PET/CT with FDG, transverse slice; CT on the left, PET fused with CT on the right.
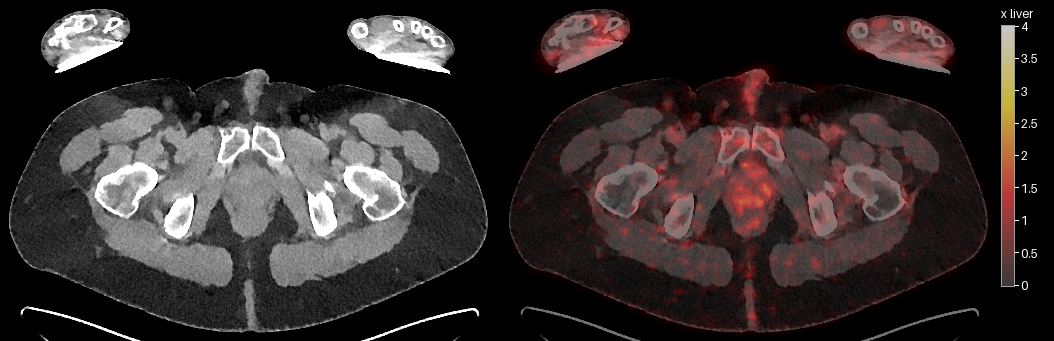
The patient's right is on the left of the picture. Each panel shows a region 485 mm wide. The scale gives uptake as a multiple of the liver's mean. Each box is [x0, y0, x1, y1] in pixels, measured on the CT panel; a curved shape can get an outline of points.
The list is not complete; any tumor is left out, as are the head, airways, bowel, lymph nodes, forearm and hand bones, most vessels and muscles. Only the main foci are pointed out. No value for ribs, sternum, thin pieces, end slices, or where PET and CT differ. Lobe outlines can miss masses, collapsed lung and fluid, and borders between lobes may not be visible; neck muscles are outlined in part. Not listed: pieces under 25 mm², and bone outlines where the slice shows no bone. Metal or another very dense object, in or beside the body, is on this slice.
Pelvis.
On this slice:
- Left gluteus maximus: [273, 220, 405, 284]; mean uptake 0.2 times the liver's
- Right gluteus maximus: [99, 216, 229, 284]; mean uptake 0.2 times the liver's
- Left iliopsoas: [343, 137, 372, 161]; mean uptake 0.2 times the liver's
- Right iliopsoas: [138, 137, 163, 161]; mean uptake 0.3 times the liver's
- Left ischium: [308, 193, 336, 235]; mean uptake 0.4 times the liver's
- Left pubic bone: [253, 126, 282, 161]; mean uptake 0.8 times the liver's
- Right ischium: [164, 195, 193, 238]; mean uptake 0.3 times the liver's
- Right pubic bone: [217, 127, 249, 166]; mean uptake 0.8 times the liver's
- Left femur: [343, 162, 404, 220]; mean uptake 0.2 times the liver's
- Right femur: [96, 162, 157, 217]; mean uptake 0.2 times the liver's